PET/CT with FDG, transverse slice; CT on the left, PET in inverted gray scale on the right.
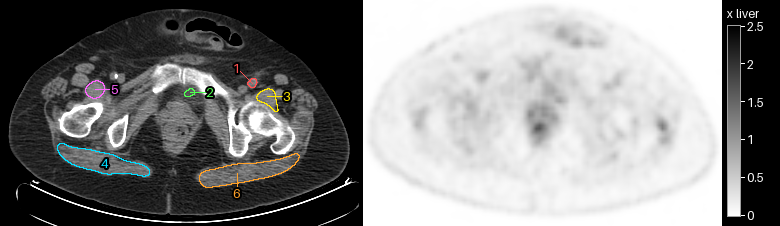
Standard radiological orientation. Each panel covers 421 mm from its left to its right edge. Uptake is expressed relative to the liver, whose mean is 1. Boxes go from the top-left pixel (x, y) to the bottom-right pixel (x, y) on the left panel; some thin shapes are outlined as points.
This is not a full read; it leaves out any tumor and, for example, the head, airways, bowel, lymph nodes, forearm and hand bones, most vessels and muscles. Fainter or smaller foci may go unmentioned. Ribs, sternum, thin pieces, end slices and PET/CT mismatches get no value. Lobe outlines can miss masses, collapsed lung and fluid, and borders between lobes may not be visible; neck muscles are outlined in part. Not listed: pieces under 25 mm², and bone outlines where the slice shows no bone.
Pelvis.
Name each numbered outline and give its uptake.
1: left femoral artery
2: urinary bladder
3: left iliopsoas, mean uptake 0.3 times the liver's
4: right gluteus maximus, mean uptake 0.3 times the liver's
5: right iliopsoas, mean uptake 0.3 times the liver's
6: left gluteus maximus, mean uptake 0.2 times the liver's
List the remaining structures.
Right femoral artery: (110, 73) to (116, 78)
Left femoral vein: (238, 85) to (246, 93)
Right femoral vein: (118, 74) to (124, 81)
Left acetabulum, ischium and pubic bone: outline (187, 68) (209, 75) (226, 92) (235, 109) (234, 122) (242, 125) (251, 135) (241, 156) (235, 156) (229, 151) (228, 99) (221, 94) (205, 95) (193, 83) (183, 82) (183, 71); mean uptake 0.3 times the liver's
Right pubic bone: (152, 64) to (180, 93)
Right ischium: (108, 116) to (127, 147); mean uptake 0.4 times the liver's
Left femur: (240, 102) to (294, 153); mean uptake 0.2 times the liver's
Right femur: (59, 102) to (103, 137); mean uptake 0.3 times the liver's